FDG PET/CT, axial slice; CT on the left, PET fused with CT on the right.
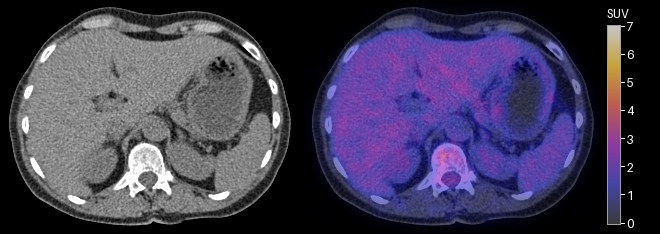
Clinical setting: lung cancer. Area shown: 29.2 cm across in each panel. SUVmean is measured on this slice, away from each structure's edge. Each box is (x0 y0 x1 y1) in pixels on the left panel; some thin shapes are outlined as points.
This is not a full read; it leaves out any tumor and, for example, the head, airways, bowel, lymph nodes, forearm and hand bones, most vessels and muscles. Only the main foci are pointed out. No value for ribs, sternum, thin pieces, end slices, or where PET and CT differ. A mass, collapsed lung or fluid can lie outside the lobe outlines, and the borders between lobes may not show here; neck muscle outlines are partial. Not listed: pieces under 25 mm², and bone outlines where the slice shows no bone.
The slice passes through the abdomen.
| Structure | Location | Uptake |
|---|---|---|
| left adrenal gland | (176 128 182 137) | - |
| right adrenal gland | (106 135 119 143) | - |
| left kidney | (173 142 207 180) | SUVmean 1.8, similar to the liver |
| right kidney | (80 148 116 183) | SUVmean 1.9, similar to the liver |
| liver | (29 30 235 195) | SUVmean 2.1 |
| pancreas | (171 105 185 121) | - |
| spleen | (205 113 270 191) | SUVmean 1.8, similar to the liver |
| stomach | (186 53 252 140) | SUVmean 1.0, below the liver |
| aorta | (142 116 167 140) | SUVmean 1.4, below the liver |
| inferior vena cava | (106 118 129 135) | SUVmean 1.6, below the liver |
| portal and splenic vein | (102 99 116 106) | - |
| left deep back muscles | (157 187 209 211) | SUVmean 0.6 |
| right deep back muscles | (91 192 147 214) | SUVmean 0.8 |
| vertebra | (128 142 170 195) | SUVmean 2.5 |
| right ribs | (42 45 55 61) and (25 85 32 97) and (22 116 27 132) and (31 158 42 177) and (113 174 128 189) and (68 195 84 203) | - |
| left ribs | (243 42 258 58) and (270 79 276 92) and (273 111 278 126) and (262 150 270 166) and (168 173 172 180) and (210 192 229 198) | - |